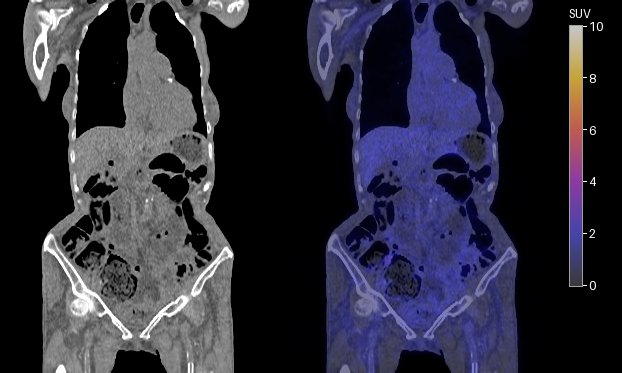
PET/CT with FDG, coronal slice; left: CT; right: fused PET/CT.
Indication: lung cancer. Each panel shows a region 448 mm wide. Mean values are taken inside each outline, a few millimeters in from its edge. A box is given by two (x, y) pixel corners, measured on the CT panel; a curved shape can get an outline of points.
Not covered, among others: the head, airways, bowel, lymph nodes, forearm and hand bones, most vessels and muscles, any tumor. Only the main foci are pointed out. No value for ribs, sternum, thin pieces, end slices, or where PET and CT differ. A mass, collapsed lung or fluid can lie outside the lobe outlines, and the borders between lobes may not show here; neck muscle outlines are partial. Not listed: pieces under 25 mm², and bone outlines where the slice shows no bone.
The plane lies in the middle of the trunk.
[{"structure": "urinary bladder", "location": "(120, 317)-(146, 327)", "uptake": "peak SUV 1.9 in this picture"}, {"structure": "liver", "location": "(76, 126)-(173, 185)", "uptake": "SUVmean about 1.7"}, {"structure": "right lower lobe", "location": "outline (95, 118) (120, 118) (124, 120) (124, 123) (121, 126) (89, 126) (76, 136) (76, 127) (82, 127)"}, {"structure": "right middle lobe", "location": "(76, 71)-(124, 126)", "uptake": "SUVmean about 0.3"}, {"structure": "left upper lobe", "location": "outline (160, 4) (166, 4) (170, 7) (176, 21) (188, 32) (192, 39) (192, 48) (199, 69) (199, 96) (206, 134) (193, 128) (197, 121) (197, 112) (193, 106) (191, 90) (175, 78) (169, 58) (157, 48) (157, 34) (150, 23) (150, 13) (153, 7)", "uptake": "SUVmean about 0.4"}, {"structure": "right upper lobe", "location": "(78, 2)-(127, 74)", "uptake": "SUVmean about 0.3"}, {"structure": "pancreas", "location": "(114, 156)-(139, 177)", "uptake": "SUVmean about 1.4"}, {"structure": "stomach", "location": "(164, 131)-(206, 166)", "uptake": "SUVmean about 0.6"}, {"structure": "myocardium", "location": "outline (162, 82) (178, 82) (188, 90) (195, 111) (195, 119) (192, 125) (184, 128) (168, 128) (167, 126) (155, 125) (151, 121) (150, 103) (157, 117) (167, 124) (184, 126) (193, 117) (183, 90) (179, 87) (162, 89) (160, 85)", "uptake": "SUVmean about 1.4"}, {"structure": "right atrium", "location": "(121, 79)-(148, 119)", "uptake": "SUVmean about 1.5"}, {"structure": "left ventricle", "location": "(150, 86)-(192, 125)", "uptake": "SUVmean about 1.6"}, {"structure": "aorta", "location": "(134, 34)-(156, 91) and (142, 195)-(151, 216)", "uptake": "SUVmean about 1.5"}, {"structure": "left external iliac artery", "location": "(175, 283)-(179, 288)"}, {"structure": "left external iliac or femoral vein", "location": "(174, 289)-(178, 295)"}, {"structure": "right external iliac vein", "location": "(97, 283)-(100, 291)"}, {"structure": "inferior vena cava", "location": "(125, 116)-(141, 132)", "uptake": "SUVmean about 1.5"}, {"structure": "pulmonary artery", "location": "(148, 52)-(170, 78)", "uptake": "SUVmean about 1.5"}, {"structure": "left gluteus medius", "location": "(221, 281)-(225, 290)"}, {"structure": "right gluteus medius", "location": "(45, 264)-(55, 299)", "uptake": "SUVmean about 0.6"}, {"structure": "left gluteus minimus", "location": "(207, 266)-(223, 291)", "uptake": "SUVmean about 0.9"}, {"structure": "right gluteus minimus", "location": "(52, 257)-(65, 299)", "uptake": "SUVmean about 0.9"}, {"structure": "left iliopsoas", "location": "(180, 270)-(202, 293) and (191, 307)-(204, 325)", "uptake": "SUVmean about 0.9"}, {"structure": "right iliopsoas", "location": "outline (69, 259) (87, 272) (94, 272) (96, 276) (94, 290) (89, 290) (85, 286) (83, 279) (76, 273) and (71, 319)-(82, 329)", "uptake": "SUVmean about 1.0"}, {"structure": "left acetabulum and pubic bone", "location": "outline (179, 296) (185, 296) (184, 305) (171, 316) (166, 316) (165, 314) (161, 316) (149, 330) (147, 338) (139, 336) (158, 311)", "uptake": "SUVmean about 1.2"}, {"structure": "left ilium", "location": "outline (224, 247) (229, 249) (231, 256) (219, 261) (211, 276) (207, 276) (204, 279) (201, 290) (196, 295) (191, 295) (193, 285) (198, 277) (217, 258)", "uptake": "SUVmean about 1.1"}, {"structure": "right ilium, acetabulum and superior pubic ramus", "location": "outline (48, 234) (52, 234) (55, 245) (71, 264) (85, 288) (94, 292) (111, 314) (129, 330) (131, 334) (129, 338) (123, 338) (121, 330) (113, 323) (108, 314) (97, 316) (94, 312) (90, 312) (82, 299) (76, 297) (72, 290) (71, 281) (62, 264) (49, 250) (44, 250) (44, 242)", "uptake": "SUVmean about 1.1"}, {"structure": "right femur", "location": "(70, 298)-(88, 316) and (55, 364)-(65, 372)", "uptake": "SUVmean about 0.9"}, {"structure": "left humerus", "location": "(227, 0)-(243, 12)"}, {"structure": "right humerus", "location": "(33, 9)-(51, 80)", "uptake": "SUVmean about 0.9"}, {"structure": "left scapula", "location": "(209, 2)-(220, 6)"}, {"structure": "right scapula", "location": "(49, 7)-(71, 29) and (32, 0)-(42, 3)", "uptake": "SUVmean about 0.9"}, {"structure": "right ribs", "location": "(98, 6)-(107, 16) and (83, 26)-(87, 36) and (76, 51)-(78, 59) and (76, 75)-(77, 83) and (75, 97)-(77, 102) and (73, 109)-(75, 117) and (72, 129)-(75, 138) and (71, 152)-(73, 162) and (73, 174)-(77, 188)"}, {"structure": "left ribs", "location": "(174, 13)-(184, 25) and (193, 37)-(195, 48) and (200, 66)-(201, 76) and (201, 88)-(202, 96) and (203, 107)-(204, 113) and (207, 122)-(209, 132) and (208, 144)-(211, 158)"}]